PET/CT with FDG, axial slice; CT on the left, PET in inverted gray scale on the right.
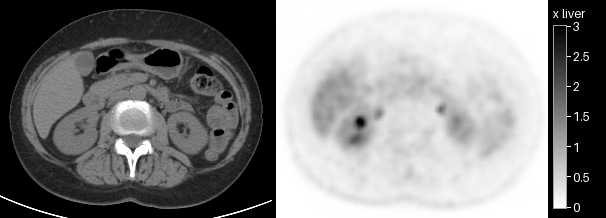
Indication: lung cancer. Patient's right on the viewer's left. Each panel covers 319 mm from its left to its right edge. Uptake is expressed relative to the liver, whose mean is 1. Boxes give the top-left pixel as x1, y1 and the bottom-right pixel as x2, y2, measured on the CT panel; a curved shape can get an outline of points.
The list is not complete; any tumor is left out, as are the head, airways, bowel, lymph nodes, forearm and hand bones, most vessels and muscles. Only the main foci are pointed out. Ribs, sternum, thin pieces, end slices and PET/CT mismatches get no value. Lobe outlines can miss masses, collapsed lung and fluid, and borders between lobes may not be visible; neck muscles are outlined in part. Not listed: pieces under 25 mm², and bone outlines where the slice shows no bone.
Abdomen.
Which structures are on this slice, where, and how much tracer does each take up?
| Structure | Location | Uptake |
|---|---|---|
| gallbladder | x1=74 y1=52 x2=94 y2=75 | about 0.6 x liver |
| left kidney | x1=168 y1=112 x2=206 y2=153 | about 0.8 x liver |
| right kidney | x1=54 y1=108 x2=98 y2=153 | about 1.1 x liver |
| liver | x1=33 y1=55 x2=84 y2=138 | here 1.1 times the whole liver's mean |
| pancreas | x1=99 y1=73 x2=132 y2=90 | about 0.7 x liver |
| stomach with its contents | x1=114 y1=49 x2=182 y2=77 | about 0.3 x liver |
| aorta | x1=129 y1=85 x2=145 y2=99 | - |
| IVC | x1=110 y1=90 x2=127 y2=100 | - |
| left paraspinal muscles | x1=138 y1=153 x2=182 y2=186 | about 0.3 x liver |
| right paraspinal muscles | x1=79 y1=154 x2=126 y2=183 | about 0.3 x liver |
| left psoas muscle | x1=156 y1=119 x2=166 y2=143 | - |
| right psoas muscle | x1=100 y1=116 x2=108 y2=142 | - |
| vertebrae (parts of two levels) | x1=115 y1=139 x2=121 y2=148 and x1=144 y1=141 x2=152 y2=152 and outline 120,145 125,146 132,154 142,145 147,150 136,159 133,176 130,175 130,165 127,157 118,152 | - |
Increased uptake in or close to the right kidney lies at x1=79 y1=117 x2=88 y2=127; peak above the display maximum of 3 x liver.